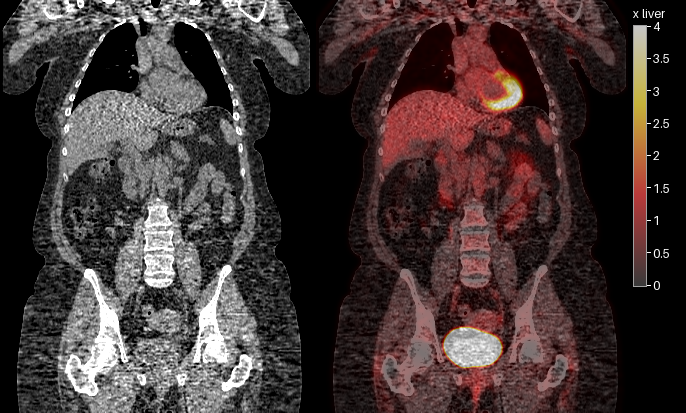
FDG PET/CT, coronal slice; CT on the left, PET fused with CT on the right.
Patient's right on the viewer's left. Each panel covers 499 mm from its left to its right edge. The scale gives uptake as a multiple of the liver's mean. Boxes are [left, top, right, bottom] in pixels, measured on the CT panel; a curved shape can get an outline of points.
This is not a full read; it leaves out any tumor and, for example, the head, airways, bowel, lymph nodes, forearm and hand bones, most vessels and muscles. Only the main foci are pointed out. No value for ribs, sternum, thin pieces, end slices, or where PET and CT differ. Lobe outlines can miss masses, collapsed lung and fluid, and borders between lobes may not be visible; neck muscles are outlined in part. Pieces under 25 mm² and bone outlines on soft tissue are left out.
The plane lies in the middle of the trunk.
Left adrenal gland: [175, 167, 184, 172]. The urinary bladder is at [133, 341, 178, 362], peak above 4 times the liver's mean, the top of the scale. Gallbladder at [100, 146, 107, 150]. The liver is at [66, 92, 176, 176], here 1.0 times the whole liver's mean. The left lower lobe is at [207, 98, 232, 113]. Right lower lobe outline 85,75 134,88 130,93 114,90 99,91 84,97 73,109 80,83: mean uptake 0.3 times the liver's. Right middle lobe [85, 63, 137, 87]: mean uptake 0.2 times the liver's. Left upper lobe, [174, 23, 229, 100], mean uptake 0.3 times the liver's. The right upper lobe is at [91, 25, 137, 65] and [140, 22, 145, 36], mean uptake 0.3 times the liver's. The pancreas is at [172, 144, 189, 162] and [133, 161, 142, 181], mean uptake 0.6 times the liver's. The spleen is at [220, 120, 235, 145], mean uptake 0.7 times the liver's. Stomach [161, 120, 195, 137]: mean uptake 0.7 times the liver's. Left thyroid lobe at [160, 0, 164, 8]. Right thyroid lobe: [146, 0, 150, 3]. Myocardium, outline 188,78 196,79 203,86 205,92 203,103 189,112 173,112 167,109 164,104 165,100 174,107 180,108 196,102 199,97 197,86 191,82 182,81, mean uptake 3.0 times the liver's. Left atrium at [151, 69, 179, 97]. The right atrium is at [140, 81, 156, 99], mean uptake 0.9 times the liver's. Left ventricle, [166, 82, 198, 107], mean uptake 2.0 times the liver's. The aorta is at [156, 163, 168, 198] and [149, 31, 169, 53], mean uptake 0.9 times the liver's. Inferior vena cava: [140, 163, 150, 197]. Portal and splenic vein at [121, 142, 139, 159]. The pulmonary artery is at [158, 47, 179, 65], mean uptake 0.9 times the liver's. Left gluteus maximus: [251, 327, 256, 346]. Left gluteus medius [220, 274, 254, 350]: mean uptake 0.3 times the liver's. Right gluteus medius, [63, 280, 92, 356], mean uptake 0.3 times the liver's. Left gluteus minimus outline 218,308 234,340 235,349 230,348 228,341 222,334 218,316 216,315 216,309: mean uptake 0.4 times the liver's. Right gluteus minimus outline 94,305 99,310 99,326 95,339 81,353 76,353 87,336: mean uptake 0.3 times the liver's. Left iliopsoas outline 177,226 182,238 190,243 196,253 199,267 199,283 196,287 196,293 201,293 211,281 215,283 215,289 201,309 197,309 193,297 183,286 178,273 176,248 173,242 173,233: mean uptake 0.3 times the liver's. Left psoas at [171, 214, 176, 223]. The right iliopsoas is at [100, 220, 143, 312], mean uptake 0.3 times the liver's. Left ilium and acetabulum outline 225,265 229,265 231,270 221,284 215,300 215,323 222,337 222,343 219,345 215,343 207,346 202,345 199,353 204,354 209,361 204,362 203,359 200,359 195,362 194,356 200,330 200,310 214,295 220,271: mean uptake 0.5 times the liver's. Left inferior pubic (ischiopubic) ramus: [176, 373, 185, 386]. Right ilium and acetabulum outline 85,269 92,269 104,301 114,310 121,345 126,354 126,362 122,362 119,350 113,349 111,346 96,345 94,342 100,327 100,308 92,284 83,276: mean uptake 0.5 times the liver's. Right inferior pubic (ischiopubic) ramus: [136, 373, 144, 384]. Sacrum, [145, 278, 171, 286], mean uptake 0.4 times the liver's. The left clavicle is at [190, 0, 199, 5]. Right clavicle at [102, 0, 113, 3]. Left femur [222, 354, 251, 391] and [204, 341, 226, 362]: mean uptake 0.2 times the liver's. The right femur is at [65, 343, 116, 396], mean uptake 0.3 times the liver's. Left humerus, [235, 0, 265, 21], mean uptake 0.3 times the liver's. Right humerus, [41, 0, 68, 20], mean uptake 0.3 times the liver's. Left scapula: [223, 0, 230, 5]. The right scapula is at [77, 0, 82, 8]. Vertebrae (parts of three levels) [144, 206, 170, 226] and [143, 231, 173, 249] and [144, 255, 173, 274]: mean uptake 0.6 times the liver's. The right ribs are at [115, 19, 125, 27] and [99, 35, 104, 40] and [89, 48, 95, 55] and [82, 63, 87, 71] and [75, 79, 79, 85] and [69, 95, 74, 100] and [65, 108, 70, 115] and [65, 124, 67, 132] and [63, 148, 65, 154] and [63, 173, 67, 179]. Left ribs at [185, 21, 196, 27] and [205, 34, 209, 40] and [214, 50, 218, 58] and [221, 67, 225, 74] and [228, 83, 231, 90] and [232, 100, 237, 104] and [233, 113, 238, 119] and [236, 126, 240, 135] and [239, 144, 241, 151] and [241, 168, 243, 175].
On PET there is increased uptake at [127, 327, 185, 367], in or next to the urinary bladder (peak above 4 times the liver's mean, the top of the scale). The bladder's area of uptake on PET is larger than its outline on the CT.